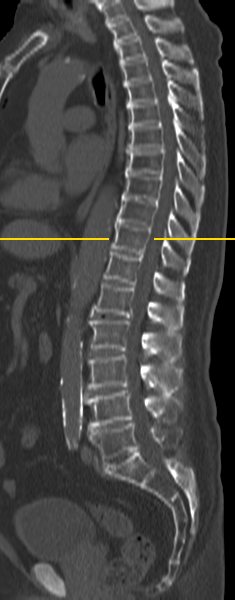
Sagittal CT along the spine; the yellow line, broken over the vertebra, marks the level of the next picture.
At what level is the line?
The line crosses the T11 vertebral body.
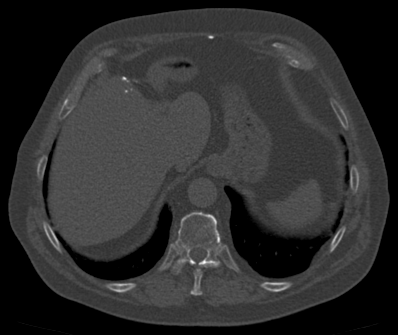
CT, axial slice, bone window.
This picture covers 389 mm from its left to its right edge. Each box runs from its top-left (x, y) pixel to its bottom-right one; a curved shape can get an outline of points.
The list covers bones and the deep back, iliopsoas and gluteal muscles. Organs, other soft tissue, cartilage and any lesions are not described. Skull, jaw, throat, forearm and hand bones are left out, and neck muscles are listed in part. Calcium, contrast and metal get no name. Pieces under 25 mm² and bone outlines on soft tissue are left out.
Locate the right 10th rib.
At (104, 283) to (134, 291).
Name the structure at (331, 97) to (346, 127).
Left 7th rib.
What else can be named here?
Right 9th rib: (43, 222) to (60, 251)
Left 11th rib: (219, 247) to (239, 271)
Right 7th rib: (60, 99) to (72, 118)
Right 8th rib: (38, 155) to (46, 178)
T11 vertebra: (170, 212) to (220, 275)
Part of T10: (190, 269) to (202, 295)
Left deep back muscles: (203, 274) to (254, 302)
Right deep back muscles: (138, 272) to (189, 302)
Left 10th rib: (261, 282) to (291, 290)
Left 8th rib: (351, 165) to (359, 191)
Left 9th rib: (331, 226) to (345, 251)
Right 11th rib: (158, 245) to (177, 270)